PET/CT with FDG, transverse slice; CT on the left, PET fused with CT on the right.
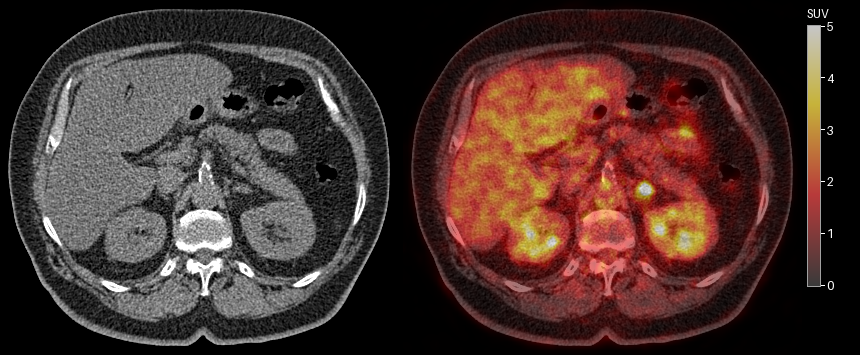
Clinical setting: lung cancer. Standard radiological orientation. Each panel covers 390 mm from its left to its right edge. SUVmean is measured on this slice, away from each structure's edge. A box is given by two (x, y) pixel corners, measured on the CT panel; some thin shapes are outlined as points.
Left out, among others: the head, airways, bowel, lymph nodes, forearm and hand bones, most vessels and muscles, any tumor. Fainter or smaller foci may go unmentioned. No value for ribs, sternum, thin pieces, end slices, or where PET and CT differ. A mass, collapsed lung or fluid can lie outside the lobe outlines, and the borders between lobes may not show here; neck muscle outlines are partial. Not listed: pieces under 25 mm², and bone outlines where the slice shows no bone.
The slice passes through the abdomen.
Left adrenal (233, 183)-(252, 193): no mean, as the focus overlaps it. Right adrenal at (159, 194)-(167, 199). Left kidney, (241, 200)-(315, 259), mean SUV 3.0. Right kidney, (105, 206)-(166, 262), mean SUV 3.0. Liver, (47, 54)-(232, 248), mean SUV 2.3. The pancreas is at outline (210, 123) (249, 134) (257, 145) (260, 159) (288, 177) (297, 186) (303, 201) (275, 195) (250, 181) (245, 163) (228, 152) (221, 142) (215, 139) (198, 142) (202, 129), mean SUV 1.6. The stomach with its contents is at (181, 88)-(257, 127), mean SUV 0.8. Aorta, (192, 180)-(218, 207), mean SUV 2.3. IVC, (156, 169)-(184, 193), mean SUV 2.0. The portal or splenic vein is at (156, 146)-(194, 162) and (232, 162)-(246, 176). Left paraspinal muscles (212, 273)-(286, 315): mean SUV 0.9. Right paraspinal muscles (122, 277)-(197, 316): mean SUV 0.9. The vertebrae (parts of two levels) are at (181, 209)-(223, 227) and (176, 239)-(231, 250) and (187, 259)-(192, 270) and (192, 262)-(218, 295), mean SUV 1.5. Right ribs at (48, 138)-(56, 146) and (44, 216)-(57, 241) and (159, 260)-(174, 275) and (101, 279)-(124, 291). Left ribs at (354, 183)-(364, 221) and (240, 264)-(254, 275) and (295, 268)-(321, 285).
Increased uptake in or close to the left kidney lies at (251, 223)-(261, 235) and (276, 232)-(287, 249); brightest of these: peak above the display maximum of SUV 5. Increased uptake in or close to the right kidney lies at (120, 224)-(131, 239), (128, 248)-(136, 254) and (142, 236)-(153, 247); brightest of these: peak above the display maximum of SUV 5.
Focal uptake at the edge of the left adrenal, at (236, 182)-(248, 195): peak above the display maximum of SUV 5.